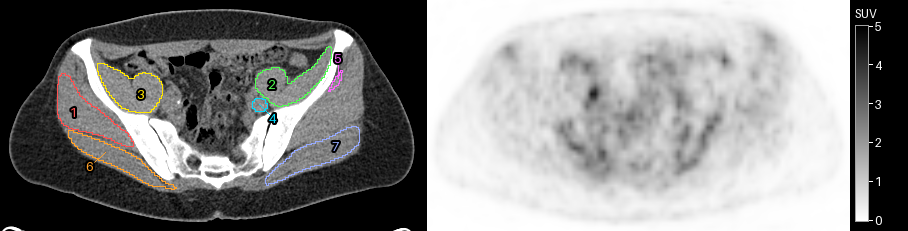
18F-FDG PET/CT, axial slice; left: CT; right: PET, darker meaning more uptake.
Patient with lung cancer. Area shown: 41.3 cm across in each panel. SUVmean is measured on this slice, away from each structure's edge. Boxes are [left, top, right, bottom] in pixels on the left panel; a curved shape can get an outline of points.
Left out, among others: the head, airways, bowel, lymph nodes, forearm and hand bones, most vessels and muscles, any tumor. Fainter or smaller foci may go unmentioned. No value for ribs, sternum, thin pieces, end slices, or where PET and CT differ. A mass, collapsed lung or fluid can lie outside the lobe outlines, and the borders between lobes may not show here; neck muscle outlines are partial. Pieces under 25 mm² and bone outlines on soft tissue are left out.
Pelvis.
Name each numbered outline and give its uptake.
1: right gluteus medius, mean SUV 0.7
2: left iliopsoas muscle, mean SUV 0.9
3: right iliopsoas muscle, mean SUV 1.0
4: left iliac vein
5: left gluteus minimus
6: right gluteus maximus, mean SUV 0.8
7: left gluteus maximus, mean SUV 0.7
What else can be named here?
Left iliac artery: [251, 87, 257, 94]
Right iliac artery: [166, 86, 176, 95]
Right iliac vein: [162, 96, 176, 109]
Right paraspinal muscles: [186, 180, 207, 185]
Left gluteus medius: [292, 56, 361, 143]; mean SUV 1.1
Right gluteus minimus: outline 75,59 82,64 85,80 91,91 108,111 92,105 78,91 74,77; mean SUV 0.7
Left iliac bone: outline 335,30 350,35 350,45 339,55 327,88 294,124 282,154 270,168 263,169 263,147 272,115 275,110 294,106 307,98 325,77 334,51; mean SUV 1.9
Right iliac bone: outline 83,39 90,39 91,60 105,92 121,109 151,119 150,126 167,155 165,162 170,179 162,177 149,165 117,113 95,94 85,61 72,51 72,46; mean SUV 2.0
Sacrum: outline 263,116 268,116 268,122 262,139 261,166 251,174 235,175 219,186 199,177 183,177 172,172 168,165 168,150 152,125 155,119 159,119 173,126 177,138 193,152 185,156 185,163 189,169 196,170 202,165 202,155 205,158 227,158 235,166 242,166 248,158 242,144 251,135 255,121; mean SUV 2.0
Focal uptake at the edge of the right iliac artery, at [164, 91, 168, 95]: SUV up to 4.4 here.